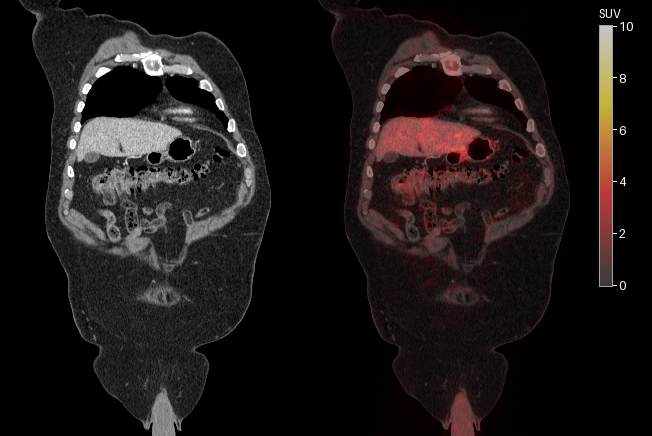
[18F]FDG PET/CT, coronal reformat; left: CT; right: fused PET/CT.
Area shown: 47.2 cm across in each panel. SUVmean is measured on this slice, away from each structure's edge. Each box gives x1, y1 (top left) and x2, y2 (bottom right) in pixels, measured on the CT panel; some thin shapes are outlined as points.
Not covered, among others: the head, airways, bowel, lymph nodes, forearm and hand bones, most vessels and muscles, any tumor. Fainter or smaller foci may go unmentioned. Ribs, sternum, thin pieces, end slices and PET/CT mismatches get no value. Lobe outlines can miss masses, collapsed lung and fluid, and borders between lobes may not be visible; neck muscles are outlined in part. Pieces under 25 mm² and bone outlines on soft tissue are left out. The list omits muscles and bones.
The plane lies in the front part of the trunk.
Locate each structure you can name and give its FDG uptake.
Outlined structures:
- Gallbladder: x1=84 y1=152 x2=99 y2=162; SUVmean about 1.0
- Liver: x1=76 y1=116 x2=180 y2=160; SUVmean about 2.5
- Right middle lobe: x1=82 y1=90 x2=155 y2=120; SUVmean about 0.3
- Left upper lobe: x1=166 y1=77 x2=217 y2=110 and x1=217 y1=112 x2=226 y2=126; SUVmean about 0.3
- Right upper lobe: x1=91 y1=68 x2=160 y2=94; SUVmean about 0.4
- Stomach: x1=145 y1=136 x2=194 y2=164; SUVmean about 1.0; in or next to it: peak SUV 4.5 in this picture
- Right ventricle: x1=178 y1=109 x2=187 y2=112